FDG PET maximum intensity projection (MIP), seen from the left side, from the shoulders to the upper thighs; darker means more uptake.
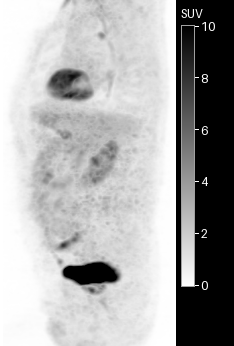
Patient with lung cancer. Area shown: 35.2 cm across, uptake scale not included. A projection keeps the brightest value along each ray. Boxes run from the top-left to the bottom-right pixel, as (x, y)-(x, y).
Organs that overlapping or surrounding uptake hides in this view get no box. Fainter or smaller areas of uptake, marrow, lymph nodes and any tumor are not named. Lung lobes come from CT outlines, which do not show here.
Heart (35, 65)-(109, 115): peak SUV 9.6 in this picture. Liver (20, 107)-(141, 174): projected value about SUV 2.7. The urinary bladder is at (59, 260)-(120, 291), peak over SUV 10, where the scale ends. The kidney region is at (74, 138)-(122, 204), peak SUV 6.6 in this picture.
A focus of increased uptake lies at the level of the pelvis, at (87, 287)-(96, 294); peak SUV 7.3 in this picture. A focus of increased uptake lies at the level of the abdomen, at (57, 130)-(70, 139); peak SUV 5.3 in this picture. Focal uptake at the level of the chest, at (97, 31)-(106, 39): peak SUV 4.7 in this picture. There is a focus of increased uptake at the level of the lower neck (peak SUV 4.0 in this picture), at (62, 0)-(70, 6). A focus of increased uptake lies at the level of the lower neck, at (94, 0)-(111, 18); peak SUV 3.7 in this picture. There is a focus of increased uptake at the level of the lower neck or upper chest (peak SUV 3.2 in this picture), at (95, 11)-(108, 34).
Further increased uptake at (56, 231)-(79, 250) and (42, 171)-(52, 184) (brightest of these: peak SUV 8.1 in this picture) lies outside the named organs, though on this projection it may overlap them. There is also increased uptake at (91, 284)-(98, 286) on this projection (peak SUV 4.5 in this picture).